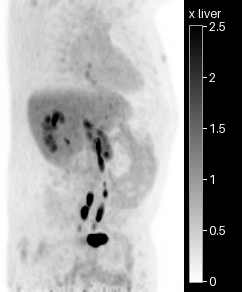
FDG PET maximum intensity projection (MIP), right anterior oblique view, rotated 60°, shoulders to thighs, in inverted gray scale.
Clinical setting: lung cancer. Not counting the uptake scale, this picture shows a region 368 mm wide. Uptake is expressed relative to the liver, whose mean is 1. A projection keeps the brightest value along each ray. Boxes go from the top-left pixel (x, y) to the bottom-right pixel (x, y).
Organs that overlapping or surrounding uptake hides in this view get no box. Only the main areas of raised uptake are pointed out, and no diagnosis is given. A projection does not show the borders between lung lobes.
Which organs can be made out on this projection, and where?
From top to bottom:
- Heart: (74, 54) to (145, 100); peak uptake 0.9 times the liver's mean
- Liver: (23, 85) to (130, 172); projected value about 1.1 x the liver's mean
- Right kidney: (35, 106) to (69, 160); peak above 2.5 times the liver's mean, the top of the scale
- Left kidney: (75, 111) to (116, 165); peak above 2.5 times the liver's mean, the top of the scale
- Urinary bladder: (82, 231) to (113, 250); peak above 2.5 times the liver's mean, the top of the scale
Further areas of uptake project over the abdomen or pelvis at (80, 191) to (93, 220) and (95, 206) to (103, 222); highest among them: peak above 2.5 times the liver's mean, the top of the scale.